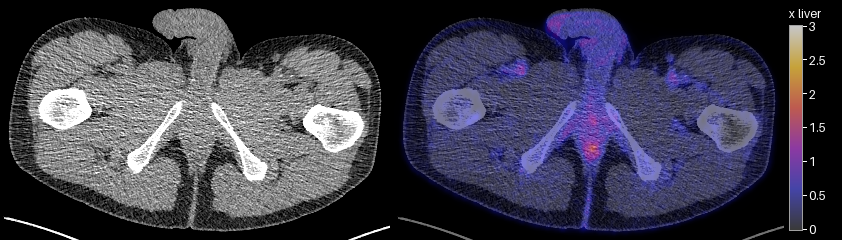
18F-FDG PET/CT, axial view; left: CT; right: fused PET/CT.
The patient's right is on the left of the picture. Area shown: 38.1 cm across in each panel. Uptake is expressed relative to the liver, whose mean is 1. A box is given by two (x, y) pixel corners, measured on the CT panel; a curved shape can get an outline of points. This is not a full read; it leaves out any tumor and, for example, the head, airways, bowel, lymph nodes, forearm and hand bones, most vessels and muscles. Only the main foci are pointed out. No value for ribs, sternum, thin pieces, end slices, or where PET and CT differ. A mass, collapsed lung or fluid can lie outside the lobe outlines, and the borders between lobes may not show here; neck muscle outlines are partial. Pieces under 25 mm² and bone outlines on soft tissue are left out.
Pelvic level.
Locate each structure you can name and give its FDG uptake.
Anatomy and uptake:
Left gluteus maximus: (215, 156)-(347, 215); mean uptake 0.2 times the liver's
Right gluteus maximus: (35, 133)-(177, 207); mean uptake 0.2 times the liver's
Left iliopsoas: (292, 86)-(311, 105); mean uptake 0.3 times the liver's
Right iliopsoas: (92, 82)-(100, 90)
Left inferior pubic (ischiopubic) ramus and ischium: outline (209, 102) (221, 107) (248, 150) (266, 163) (262, 179) (251, 181) (246, 178) (238, 150) (211, 111); mean uptake 0.5 times the liver's
Right inferior pubic (ischiopubic) ramus and ischium: outline (182, 100) (181, 111) (160, 135) (147, 163) (134, 172) (127, 165) (127, 156) (160, 126) (171, 107); mean uptake 0.5 times the liver's
Left femur: (303, 105)-(362, 152); mean uptake 0.2 times the liver's
Right femur: (38, 88)-(91, 130); mean uptake 0.3 times the liver's